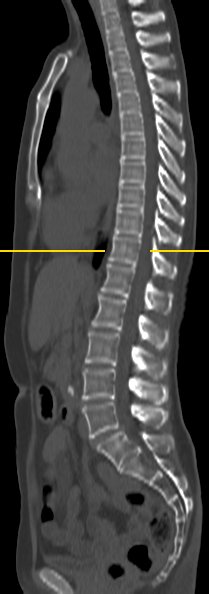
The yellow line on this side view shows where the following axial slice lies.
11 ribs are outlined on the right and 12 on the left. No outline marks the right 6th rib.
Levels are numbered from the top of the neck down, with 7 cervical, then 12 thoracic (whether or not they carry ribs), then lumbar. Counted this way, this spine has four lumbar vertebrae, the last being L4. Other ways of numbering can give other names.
The line crosses the T11 vertebral body.
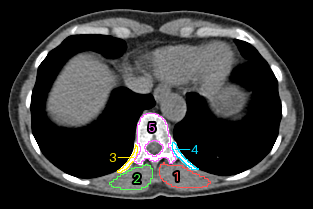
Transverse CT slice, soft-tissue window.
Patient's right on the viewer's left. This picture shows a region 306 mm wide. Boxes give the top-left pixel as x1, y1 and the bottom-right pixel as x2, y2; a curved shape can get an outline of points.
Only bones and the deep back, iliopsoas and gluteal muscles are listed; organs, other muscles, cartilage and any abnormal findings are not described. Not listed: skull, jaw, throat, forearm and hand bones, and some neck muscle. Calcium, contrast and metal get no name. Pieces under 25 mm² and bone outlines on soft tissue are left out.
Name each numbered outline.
1: left paraspinal muscles
2: right paraspinal muscles
3: right rib
4: left rib
5: T11
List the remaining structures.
Right ribs: x1=36 y1=51 x2=47 y2=66 and x1=26 y1=91 x2=31 y2=106 and x1=29 y1=134 x2=38 y2=152 and x1=63 y1=174 x2=88 y2=183
Left ribs: x1=238 y1=31 x2=252 y2=41 and x1=271 y1=65 x2=281 y2=80 and x1=282 y1=101 x2=285 y2=115 and x1=273 y1=136 x2=281 y2=152 and x1=228 y1=170 x2=249 y2=180